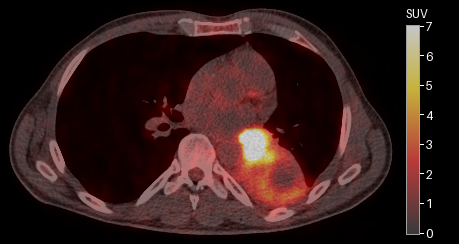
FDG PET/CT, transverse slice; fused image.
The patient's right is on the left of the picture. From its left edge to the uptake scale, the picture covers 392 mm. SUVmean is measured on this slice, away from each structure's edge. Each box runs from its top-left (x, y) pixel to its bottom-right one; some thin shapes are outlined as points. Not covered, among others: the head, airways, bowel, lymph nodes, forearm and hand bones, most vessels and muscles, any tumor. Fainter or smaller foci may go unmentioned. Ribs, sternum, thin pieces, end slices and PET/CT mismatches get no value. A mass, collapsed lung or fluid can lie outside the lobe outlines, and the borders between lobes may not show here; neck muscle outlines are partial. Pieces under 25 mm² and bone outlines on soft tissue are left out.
Thoracic level.
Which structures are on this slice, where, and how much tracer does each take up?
Right lower lobe (56, 86) to (188, 202): SUVmean about 0.4. The right middle lobe is at (67, 42) to (194, 118), SUVmean about 0.4. Left upper lobe, (245, 34) to (341, 182), SUVmean about 0.4. Right upper lobe (110, 34) to (243, 71): SUVmean about 0.3. Left atrium, (189, 99) to (251, 133), SUVmean about 0.9. The right atrium is at (189, 63) to (211, 94), SUVmean about 0.9. Right ventricle (233, 49) to (272, 87): SUVmean about 0.8. Aorta (209, 71) to (241, 101) and (218, 139) to (243, 165): SUVmean about 1.1. The left deep back muscles are at (199, 192) to (244, 221), SUVmean about 0.6. Right deep back muscles, (149, 189) to (189, 218), SUVmean about 0.6. Left scapula: (338, 164) to (360, 184). The right scapula is at (37, 161) to (56, 181). Sternum at (194, 20) to (241, 35). The vertebrae (parts of two levels) are at (164, 134) to (226, 196) and (190, 194) to (197, 207). The right ribs are at (58, 51) to (84, 94) and (50, 142) to (64, 173) and outline (174, 160) (178, 163) (179, 170) (171, 174) (164, 184) (148, 198) (138, 202) (142, 194) (170, 167) and (79, 192) to (111, 211). Left ribs: (290, 31) to (317, 51) and (339, 108) to (349, 154) and outline (216, 163) (240, 186) (248, 197) (249, 204) (241, 201) (225, 184) (223, 178) (214, 172) (213, 167) and (307, 182) to (328, 202) and (264, 208) to (292, 221).
An area of increased uptake lies in the chest, left of the midline, next to the aorta, covering (237, 126) to (306, 204); peak over SUV 7, where the scale ends.